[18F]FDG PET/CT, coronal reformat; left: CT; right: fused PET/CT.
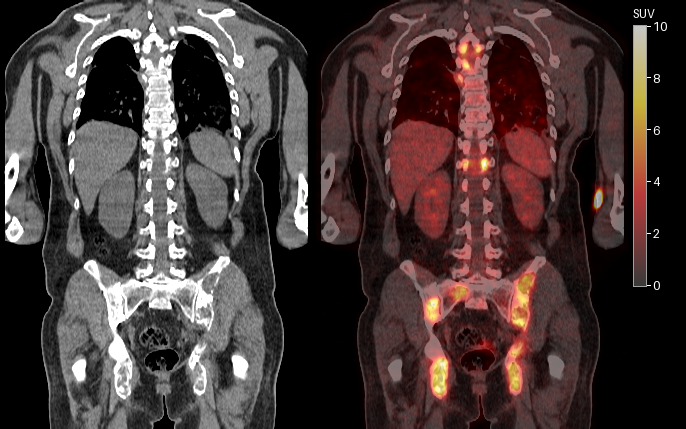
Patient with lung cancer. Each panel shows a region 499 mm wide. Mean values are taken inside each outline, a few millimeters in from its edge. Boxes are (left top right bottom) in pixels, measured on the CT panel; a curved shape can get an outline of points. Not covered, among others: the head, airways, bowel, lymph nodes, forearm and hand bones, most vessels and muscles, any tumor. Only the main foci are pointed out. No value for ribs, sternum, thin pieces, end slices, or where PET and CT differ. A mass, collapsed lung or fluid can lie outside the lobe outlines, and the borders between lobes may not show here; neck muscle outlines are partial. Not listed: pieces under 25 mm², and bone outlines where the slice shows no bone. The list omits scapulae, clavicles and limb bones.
The plane lies in the back part of the trunk.
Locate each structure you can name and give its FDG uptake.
The left kidney is at (185 163 227 226), mean SUV 2.2, similar to the liver. The right kidney is at (98 170 134 237), mean SUV 2.3, similar to the liver. Liver (74 122 135 214): mean SUV 2.1. Lower lobe of the left lung (171 43 230 138) and (196 127 199 130): mean SUV 1.3, below the liver. Lower lobe of the right lung (77 58 142 134): mean SUV 1.0, below the liver. The upper lobe of the left lung is at (180 36 217 61). Upper lobe of the right lung (92 37 134 66): mean SUV 0.9, below the liver. Spleen, (188 131 234 175), mean SUV 2.5, above the liver. The left paraspinal muscles are at (154 6 175 36), mean SUV 0.9. The right paraspinal muscles are at (127 9 148 36), mean SUV 0.8. Left gluteus maximus, (218 388 248 428) and (237 311 262 357), mean SUV 0.6. Right gluteus maximus (59 318 83 359) and (83 407 98 428): mean SUV 0.7. Left gluteus medius (216 264 248 338): mean SUV 0.6. Right gluteus medius, (65 268 102 323), mean SUV 0.6. The left iliacus muscle is at (200 268 206 274). The right iliacus muscle is at (104 268 115 278). Right psoas muscle: (140 195 142 201). Left pelvic bone, (195 257 229 329) and (188 345 205 394), mean SUV 1.3 away from the foci. Right pelvic bone outline 87,260 93,260 95,262 101,278 107,287 109,287 110,285 114,285 118,281 119,283 118,289 121,296 121,312 125,317 116,324 114,332 120,337 121,342 123,343 123,347 125,348 131,362 130,377 128,380 129,394 127,394 125,398 119,396 116,392 115,373 113,372 116,360 108,353 108,347 115,338 115,333 112,331 112,328 108,323 108,307 106,298 103,290 100,289 96,281 94,280 94,277 84,269 83,266: mean SUV 1.4 away from the foci. Sacrum, (120 279 196 321), mean SUV 1.7 away from the focus. Vertebrae (parts of 16 levels), (148 11 151 18) and (149 24 154 33) and (169 26 172 35) and (132 30 140 38) and (143 34 162 44) and (155 43 168 51) and (143 45 150 51) and (145 58 166 74) and (147 75 168 91) and (147 92 170 106) and (148 107 170 121) and (147 124 170 138) and (163 139 170 153) and (146 141 154 153) and (165 157 170 171) and (145 159 151 169) and (146 178 150 190) and (167 178 172 188) and (144 199 152 214) and (167 199 175 213) and (168 219 182 237) and (140 221 154 237) and (136 244 154 258) and (169 244 184 258) and (136 264 152 278) and (169 268 184 276) and (149 274 170 282), mean SUV 2.4 outside the foci. The right ribs are at outline 119,30 129,30 129,31 130,32 131,32 131,36 121,36 120,35 115,35 114,36 110,36 109,37 109,38 107,38 106,39 106,40 104,40 103,41 103,42 100,42 99,43 99,44 97,44 96,45 96,46 94,46 93,47 93,48 92,48 94,43 95,43 96,42 97,39 98,39 99,38 99,37 102,37 103,36 111,36 112,35 112,34 114,34 115,33 115,32 118,32 119,31 and (133 43 139 51) and (83 56 92 66) and (140 56 144 68) and (143 73 145 81) and (79 75 85 85) and (77 90 83 98) and (145 105 146 111) and (73 109 79 119) and (143 120 147 130) and (68 131 73 143) and (142 139 145 147) and (69 159 72 173) and (140 161 144 168) and (74 199 78 209). The left ribs are at outline 182,26 190,26 191,28 196,28 200,32 208,34 213,37 217,46 203,36 180,31 179,28 and (169 41 176 50) and (216 54 226 65) and (165 54 171 65) and (167 69 170 78) and (225 73 232 83) and (230 90 237 100) and (171 103 173 111) and (232 105 238 115) and (171 120 175 132) and (235 127 239 138) and (171 139 176 145) and (235 146 239 160) and (172 157 178 166) and (235 189 237 199).
Increased uptake in or close to the right kidney lies at (114 189 118 192); SUV up to 4.5 here.
Focal uptake at the level of the abdomen, 19 cm left of the midline, at (277 189 286 209): peak above the display maximum of SUV 10. A focus of increased uptake lies at the edge of the spine, at (161 157 172 171); SUV up to 9.8 here. There is a focus of increased uptake in the right pelvic bone (SUV up to 9.0 here), at (109 298 123 321). An area of increased uptake lies in the right pelvic bone, covering (115 356 131 396); SUV up to 9.0 here. A focus of increased uptake lies in the chest, near the midline, next to the spine and a right rib, at (141 41 165 70); SUV up to 7.8 here. An area of increased uptake lies in the left pelvic bone, covering (194 272 217 331); SUV up to 7.6 here. Uptake next to a vertebra can come from degenerative change or muscle, though infection, inflammation or a tumor can look alike.